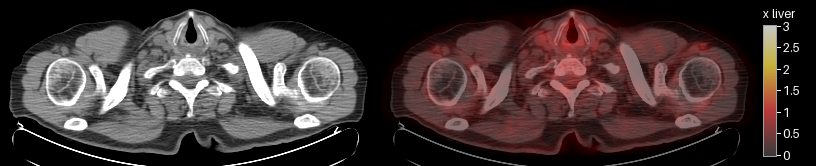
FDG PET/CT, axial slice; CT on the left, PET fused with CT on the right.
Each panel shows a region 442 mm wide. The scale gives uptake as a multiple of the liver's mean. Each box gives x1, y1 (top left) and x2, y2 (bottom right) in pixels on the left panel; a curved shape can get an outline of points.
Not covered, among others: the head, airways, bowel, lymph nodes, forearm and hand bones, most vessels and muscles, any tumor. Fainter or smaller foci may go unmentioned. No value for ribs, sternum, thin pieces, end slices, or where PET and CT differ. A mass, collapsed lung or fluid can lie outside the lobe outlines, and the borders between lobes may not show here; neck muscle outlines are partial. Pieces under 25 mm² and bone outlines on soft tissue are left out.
Lower neck and top of the chest.
Anatomy and uptake:
Right thyroid lobe: x1=167 y1=35 x2=170 y2=42
Left deep back muscles: x1=196 y1=93 x2=216 y2=114; mean uptake 0.3 times the liver's
Right deep back muscles: x1=161 y1=92 x2=183 y2=114; mean uptake 0.3 times the liver's
Left clavicle: outline 242,45 252,53 265,83 280,98 274,105 265,102 257,93 240,50; mean uptake 0.2 times the liver's
Right clavicle: x1=100 y1=70 x2=127 y2=111; mean uptake 0.3 times the liver's
Left humerus: x1=297 y1=58 x2=338 y2=102; mean uptake 0.2 times the liver's
Right humerus: x1=46 y1=59 x2=85 y2=106; mean uptake 0.2 times the liver's
Left scapula: x1=272 y1=65 x2=300 y2=100 and x1=295 y1=113 x2=319 y2=126; mean uptake 0.3 times the liver's
Right scapula: outline 92,67 95,67 100,72 106,90 99,96 93,95 88,98 85,96 93,95 99,90 99,85 91,70 and x1=65 y1=117 x2=86 y2=129; mean uptake 0.2 times the liver's
Vertebrae (parts of two levels): x1=174 y1=58 x2=204 y2=75 and outline 170,81 190,90 194,89 198,83 207,82 194,97 190,116 188,116 189,106 186,98 169,84 and x1=208 y1=86 x2=220 y2=95 and x1=157 y1=88 x2=167 y2=96; mean uptake 0.7 times the liver's
Right ribs: x1=145 y1=59 x2=175 y2=77 and x1=150 y1=79 x2=167 y2=93
Left ribs: x1=202 y1=58 x2=207 y2=65 and x1=224 y1=64 x2=237 y2=73 and x1=215 y1=80 x2=231 y2=91